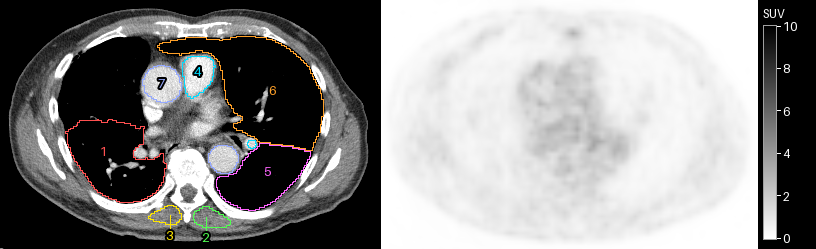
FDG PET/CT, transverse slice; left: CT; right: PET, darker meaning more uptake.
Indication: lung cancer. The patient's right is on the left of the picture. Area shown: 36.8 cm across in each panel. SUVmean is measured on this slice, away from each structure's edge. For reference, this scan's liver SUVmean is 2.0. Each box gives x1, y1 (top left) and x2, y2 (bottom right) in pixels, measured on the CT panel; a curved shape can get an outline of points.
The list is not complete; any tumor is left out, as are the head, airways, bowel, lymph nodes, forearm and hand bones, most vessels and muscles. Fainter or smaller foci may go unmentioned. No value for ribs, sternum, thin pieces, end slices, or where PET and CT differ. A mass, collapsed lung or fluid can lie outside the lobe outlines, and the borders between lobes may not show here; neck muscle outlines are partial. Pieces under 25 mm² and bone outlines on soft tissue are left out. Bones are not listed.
Thoracic level.
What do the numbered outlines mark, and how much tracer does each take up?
1: right lower lobe, SUVmean 0.7, well below the liver
2: left deep back muscles, SUVmean 0.9
3: right deep back muscles, SUVmean 0.9
4: pulmonary artery, SUVmean 1.8, similar to the liver
5: left lower lobe, SUVmean 0.4, well below the liver
6: left upper lobe, SUVmean 0.4, well below the liver
7: aorta, SUVmean 1.7, similar to the liver
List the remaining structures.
Right middle lobe: x1=59 y1=74 x2=72 y2=130 and x1=131 y1=105 x2=146 y2=127
Right upper lobe: x1=65 y1=37 x2=149 y2=127; SUVmean 0.5, well below the liver
Left atrium: x1=190 y1=122 x2=199 y2=130